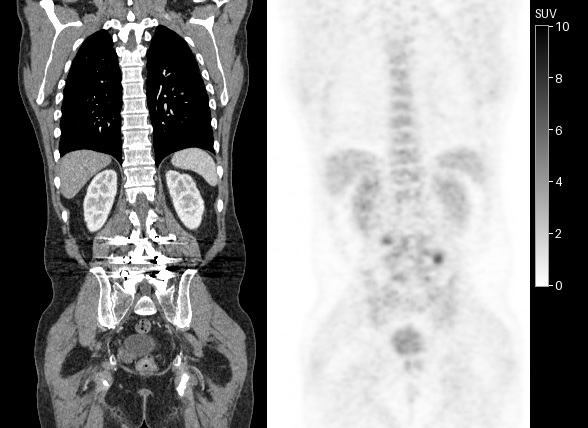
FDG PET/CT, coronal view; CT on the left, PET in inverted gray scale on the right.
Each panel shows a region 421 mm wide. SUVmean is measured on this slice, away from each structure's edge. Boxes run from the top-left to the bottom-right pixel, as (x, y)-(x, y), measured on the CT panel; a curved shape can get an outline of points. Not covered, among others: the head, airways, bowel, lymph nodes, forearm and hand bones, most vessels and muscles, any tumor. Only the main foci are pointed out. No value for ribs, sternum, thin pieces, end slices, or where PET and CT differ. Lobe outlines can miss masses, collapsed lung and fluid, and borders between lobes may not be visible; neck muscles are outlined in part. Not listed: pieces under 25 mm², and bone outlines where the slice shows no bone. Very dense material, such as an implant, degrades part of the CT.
The plane lies in the back part of the trunk.
On this slice:
- Left kidney: (165, 170)-(203, 228); SUVmean about 2.2
- Right kidney: (83, 169)-(116, 230); SUVmean about 2.5
- Liver: (59, 150)-(110, 198); SUVmean about 2.0
- Left lower lobe: (147, 46)-(213, 165); SUVmean about 0.6
- Right lower lobe: (59, 61)-(120, 163); SUVmean about 0.6
- Left upper lobe: outline (160, 24) (172, 30) (185, 41) (197, 63) (197, 70) (199, 71) (194, 70) (166, 48) (151, 45) (155, 29); SUVmean about 0.6
- Right upper lobe: (63, 29)-(116, 98); SUVmean about 0.6
- Spleen: (171, 147)-(216, 185); SUVmean about 2.1
- Left deep back muscles: (132, 0)-(150, 20); SUVmean about 0.7
- Right deep back muscles: (109, 0)-(126, 23); SUVmean about 0.9
- Left gluteus maximus: (198, 309)-(244, 427); SUVmean about 0.8
- Right gluteus maximus: (45, 309)-(82, 427); SUVmean about 0.7
- Left gluteus medius: (190, 277)-(210, 338); SUVmean about 0.7
- Right gluteus medius: (74, 274)-(98, 340); SUVmean about 0.8
- Right psoas: (118, 198)-(124, 230)
- Left ilium: (175, 269)-(195, 326); SUVmean about 1.9
- Left ischium: (177, 373)-(187, 394)
- Left hip bone: (174, 356)-(180, 365)
- Right ilium: (90, 266)-(114, 327); SUVmean about 1.8
- Right ischium: (103, 380)-(107, 385)
- Right hip bone: (110, 356)-(113, 363)
- Sacrum: (111, 282)-(134, 323) and (155, 286)-(176, 323) and (134, 296)-(155, 314); SUVmean about 1.8
- Left clavicle: (194, 0)-(203, 1)
- Left scapula: outline (210, 15) (213, 15) (213, 21) (211, 25) (211, 32) (213, 36) (214, 43) (216, 46) (219, 63) (222, 69) (222, 73) (225, 83) (225, 90) (227, 94) (227, 100) (225, 103) (222, 103) (220, 96) (223, 90) (224, 82) (222, 73) (218, 67) (217, 54) (211, 34) (209, 33) (209, 31) (204, 26) (198, 23) (193, 23) (190, 21) (190, 19) (193, 17) (194, 18) (204, 19) and (212, 0)-(227, 5); SUVmean about 1.2
- Right scapula: outline (42, 0) (51, 0) (53, 12) (62, 24) (76, 21) (80, 22) (80, 24) (63, 27) (55, 37) (50, 61) (45, 71) (42, 100) (38, 103) (38, 92) (56, 32) (45, 9) (40, 4); SUVmean about 1.0
- Vertebrae (parts of 17 levels): (127, 0)-(131, 4) and (127, 11)-(134, 20) and (118, 17)-(150, 33) and (111, 19)-(119, 27) and (135, 32)-(141, 41) and (118, 33)-(127, 41) and (137, 45)-(142, 49) and (120, 50)-(142, 65) and (121, 67)-(142, 81) and (123, 82)-(144, 96) and (123, 97)-(147, 113) and (121, 114)-(150, 128) and (123, 131)-(150, 146) and (123, 146)-(153, 165) and (124, 167)-(154, 186) and (126, 187)-(153, 201) and (146, 209)-(158, 235) and (129, 211)-(138, 224) and (135, 228)-(138, 237) and (151, 229)-(156, 237) and (130, 230)-(136, 242) and (161, 234)-(175, 242) and (111, 236)-(125, 243) and (132, 238)-(155, 259) and (128, 251)-(146, 263) and (110, 255)-(120, 261) and (131, 267)-(154, 276) and outline (140, 274) (146, 274) (149, 277) (153, 277) (156, 281) (163, 281) (164, 283) (162, 287) (157, 288) (153, 282) (149, 281) (147, 278) (135, 281) (133, 286) (129, 285) (126, 281) (128, 279) (134, 279) (135, 276); SUVmean about 2.4
- Right ribs: (103, 21)-(111, 28) and (112, 34)-(116, 41) and (73, 39)-(82, 49) and (116, 46)-(120, 55) and (65, 60)-(70, 70) and (59, 80)-(63, 87) and (56, 93)-(61, 102) and (54, 110)-(60, 119) and (55, 127)-(59, 136) and (55, 149)-(58, 160) and (55, 176)-(58, 188) and (62, 211)-(66, 220)
- Left ribs: (150, 19)-(157, 25) and (145, 31)-(149, 40) and (184, 37)-(193, 45) and (140, 47)-(145, 54) and (196, 54)-(202, 63) and (201, 69)-(208, 79) and (206, 84)-(213, 92) and (209, 99)-(214, 108) and (211, 118)-(215, 128) and (214, 141)-(217, 151) and (217, 166)-(221, 176) and (217, 200)-(222, 210)
There is increased uptake at (167, 254)-(174, 263) (peak SUV 6.3 in this picture).